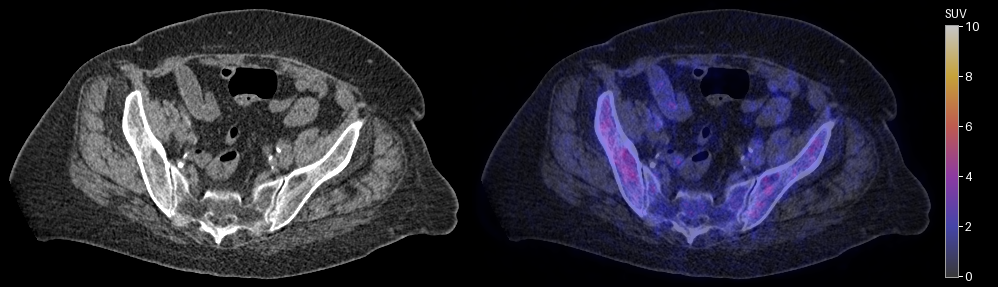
[18F]FDG PET/CT, transverse slice; left: CT; right: fused PET/CT.
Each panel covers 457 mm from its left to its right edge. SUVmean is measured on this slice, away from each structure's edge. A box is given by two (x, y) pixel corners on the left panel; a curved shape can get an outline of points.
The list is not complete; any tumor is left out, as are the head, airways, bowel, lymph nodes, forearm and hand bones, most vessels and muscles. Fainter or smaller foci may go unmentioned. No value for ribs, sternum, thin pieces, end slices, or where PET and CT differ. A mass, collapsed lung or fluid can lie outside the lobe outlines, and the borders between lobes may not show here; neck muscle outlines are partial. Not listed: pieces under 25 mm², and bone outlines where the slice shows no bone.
Pelvic level.
Outlined structures:
Left external iliac artery: (276, 140)-(289, 152)
Right external iliac artery: (179, 106)-(196, 142)
Left external iliac vein: (277, 146)-(292, 167)
Right external iliac vein: (174, 123)-(186, 142)
Left deep back muscles: (230, 236)-(250, 249)
Right deep back muscles: (185, 226)-(210, 242); SUVmean 0.7
Left gluteus maximus: outline (367, 211) (375, 213) (372, 221) (332, 238) (302, 242) (287, 249) (271, 249) (268, 245) (279, 234); SUVmean 0.6
Right gluteus maximus: outline (71, 159) (78, 159) (113, 190) (164, 214) (166, 232) (154, 232) (80, 189) (70, 175); SUVmean 0.5
Left gluteus medius: outline (381, 131) (392, 136) (400, 153) (400, 164) (386, 195) (347, 212) (308, 218) (305, 208) (311, 200) (367, 172) (376, 156) (377, 137); SUVmean 0.5
Right gluteus medius: (79, 83)-(141, 187); SUVmean 0.8
Left gluteus minimus: outline (368, 125) (376, 128) (378, 133) (366, 164) (346, 181) (328, 185) (328, 179) (350, 164) (362, 129); SUVmean 0.8
Right gluteus minimus: (105, 83)-(130, 156); SUVmean 0.7
Left iliopsoas: (293, 113)-(355, 164); SUVmean 1.1
Right iliopsoas: (131, 73)-(176, 138); SUVmean 0.9
Left ilium: outline (357, 120) (363, 122) (347, 164) (340, 172) (320, 182) (290, 221) (270, 230) (270, 213) (285, 177) (294, 169) (323, 156); SUVmean 2.3
Right ilium: (122, 91)-(172, 213); SUVmean 2.7
Sacrum: (171, 166)-(281, 242); SUVmean 1.8